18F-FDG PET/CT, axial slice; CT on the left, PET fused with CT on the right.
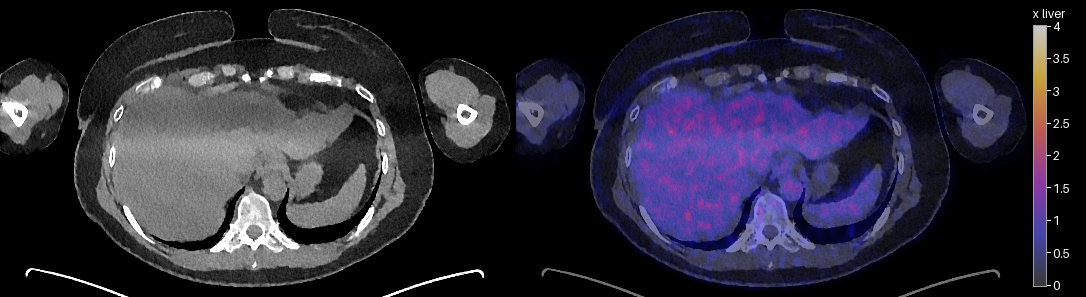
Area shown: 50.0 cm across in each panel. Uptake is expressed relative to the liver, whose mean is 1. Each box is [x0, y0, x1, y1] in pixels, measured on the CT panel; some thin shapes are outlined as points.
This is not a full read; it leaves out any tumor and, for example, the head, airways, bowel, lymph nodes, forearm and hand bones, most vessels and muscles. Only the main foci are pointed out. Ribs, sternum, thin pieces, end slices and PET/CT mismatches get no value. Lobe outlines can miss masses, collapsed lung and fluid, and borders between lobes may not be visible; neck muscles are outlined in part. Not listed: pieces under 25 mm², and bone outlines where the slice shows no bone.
Level of the lung bases and upper abdomen.
The liver is at [115, 86, 344, 241], here 1.0 times the whole liver's mean. Left lower lobe at outline 376,188 374,199 360,222 332,241 301,244 285,233 279,222 278,211 284,200 284,218 296,228 315,231 341,225 364,210. The right lower lobe is at outline 233,202 231,221 211,247 189,250 167,244 197,243 214,237 226,222. Spleen [287, 162, 367, 228]: mean uptake 0.8 times the liver's. Stomach [292, 157, 324, 198]: mean uptake 0.4 times the liver's. Aorta, [262, 176, 286, 199], mean uptake 1.1 times the liver's. Inferior vena cava at [232, 172, 238, 181]. The left deep back muscles are at [258, 249, 327, 268], mean uptake 0.3 times the liver's. Right deep back muscles [198, 247, 250, 266]: mean uptake 0.3 times the liver's. Left humerus, [457, 103, 478, 124], mean uptake 0.2 times the liver's. Right humerus, [3, 100, 26, 125], mean uptake 0.2 times the liver's. Vertebra, [226, 192, 282, 251], mean uptake 0.8 times the liver's. The right ribs are at [135, 77, 160, 89] and [114, 106, 122, 120] and [109, 147, 114, 166] and [124, 206, 156, 245] and [209, 225, 236, 252]. Left ribs: [357, 86, 373, 102] and [377, 121, 384, 136] and [383, 155, 387, 174] and [346, 209, 373, 240] and [272, 224, 300, 248].